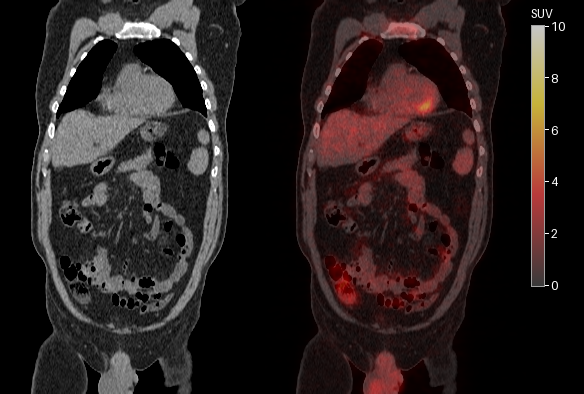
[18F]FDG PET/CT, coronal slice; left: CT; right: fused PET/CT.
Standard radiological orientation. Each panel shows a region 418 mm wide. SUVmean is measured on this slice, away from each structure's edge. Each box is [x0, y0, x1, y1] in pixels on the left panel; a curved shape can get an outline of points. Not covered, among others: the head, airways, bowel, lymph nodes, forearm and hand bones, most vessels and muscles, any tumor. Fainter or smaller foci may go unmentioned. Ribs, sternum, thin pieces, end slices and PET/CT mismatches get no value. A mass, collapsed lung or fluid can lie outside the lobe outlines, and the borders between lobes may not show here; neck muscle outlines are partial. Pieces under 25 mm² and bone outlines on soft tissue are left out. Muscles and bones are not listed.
The plane lies in the front part of the trunk.
The liver is at [51, 111, 144, 166], SUVmean 1.9. The right middle lobe is at [57, 77, 101, 117], SUVmean 0.3, well below the liver. Left upper lobe [134, 39, 206, 113]: SUVmean 0.4, well below the liver. Right upper lobe, [70, 39, 115, 82], SUVmean 0.5, well below the liver. Pancreas [117, 152, 152, 172]: SUVmean 1.5, below the liver. Spleen [188, 148, 207, 173] and [197, 129, 208, 143]: SUVmean 1.9, similar to the liver. Stomach [139, 122, 166, 142] and [90, 156, 113, 175]: SUVmean 1.4, below the liver. The myocardium is at [133, 73, 174, 115], SUVmean 2.0, similar to the liver. The right atrium is at [97, 92, 106, 104]. The left ventricle is at [142, 81, 169, 110], SUVmean 2.5, above the liver. Right ventricle, [106, 64, 143, 115], SUVmean 1.5, below the liver.
Further areas of uptake in the abdomen or pelvis: [76, 283, 77, 286]; peak SUV 4.1 in this picture.